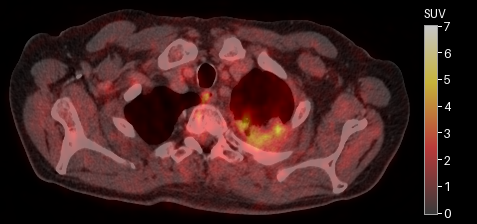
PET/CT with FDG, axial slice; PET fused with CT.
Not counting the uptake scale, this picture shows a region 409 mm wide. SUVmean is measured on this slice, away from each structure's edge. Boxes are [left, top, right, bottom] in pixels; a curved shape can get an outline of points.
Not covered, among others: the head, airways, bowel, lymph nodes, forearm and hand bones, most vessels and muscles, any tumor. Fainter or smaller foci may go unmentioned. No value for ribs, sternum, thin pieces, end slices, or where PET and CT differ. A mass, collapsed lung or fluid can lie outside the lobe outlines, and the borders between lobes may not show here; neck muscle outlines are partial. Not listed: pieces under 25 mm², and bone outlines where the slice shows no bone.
Level of the thoracic inlet.
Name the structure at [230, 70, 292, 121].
Upper lobe of the left lung, mean SUV 1.1.
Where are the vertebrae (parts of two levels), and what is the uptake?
At [187, 105, 226, 133] and [212, 136, 242, 163] and [184, 137, 200, 152] and [172, 147, 189, 161]; mean SUV 2.1.
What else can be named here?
Right ribs: [124, 85, 140, 101] and [113, 119, 134, 135] and [157, 144, 171, 155]
Left clavicle: [220, 37, 245, 60]; mean SUV 1.1
Left scapula: outline 349,119 364,119 366,124 347,138 336,161 336,176 346,184 342,190 335,191 329,174 316,165 304,165 306,167 301,171 289,172 279,178 278,170 282,167 333,152 343,125; mean SUV 1.0
Left ribs: [258, 53, 286, 78] and [292, 102, 309, 127] and outline 228,131 264,153 289,153 285,158 276,159 272,163 260,163 248,154 242,154 230,142
Right paraspinal muscles: [169, 154, 202, 180]; mean SUV 1.4
Right scapula: outline 63,97 69,98 74,105 87,136 118,160 84,147 71,155 63,173 56,169 65,131 52,117 51,109; mean SUV 1.3
Right clavicle: [156, 40, 196, 69]; mean SUV 1.2
Upper lobe of the right lung: [126, 88, 197, 143]; mean SUV 0.5
Left paraspinal muscles: [210, 159, 243, 183]; mean SUV 1.4
A focus of increased uptake lies in the lower neck or upper chest, left of the midline, next to a left rib and the upper lobe of the left lung, at [235, 113, 286, 149]; SUV up to 5.0 here. There is a focus of increased uptake in the lower neck or upper chest, near the midline, next to the spine (SUV up to 4.1 here), at [201, 93, 209, 104].